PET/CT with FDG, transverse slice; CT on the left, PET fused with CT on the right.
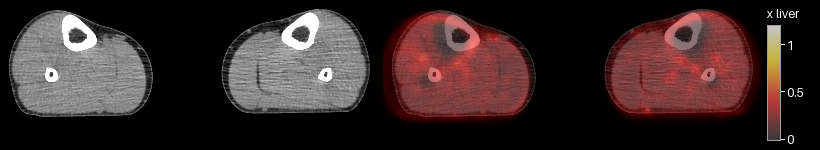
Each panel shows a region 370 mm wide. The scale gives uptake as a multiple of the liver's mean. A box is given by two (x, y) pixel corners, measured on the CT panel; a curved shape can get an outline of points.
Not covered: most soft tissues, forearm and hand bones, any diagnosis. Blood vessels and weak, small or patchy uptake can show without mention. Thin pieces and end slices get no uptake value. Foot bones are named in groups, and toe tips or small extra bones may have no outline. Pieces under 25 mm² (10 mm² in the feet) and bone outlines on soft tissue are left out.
The slice passes through the lower legs.
Outlined structures:
Left fibula: (318, 68)-(331, 81)
Right fibula: (45, 67)-(57, 81)
Left tibia: (281, 12)-(318, 50); mean uptake 0.1 times the liver's
Right tibia: (61, 14)-(96, 51); mean uptake 0.2 times the liver's